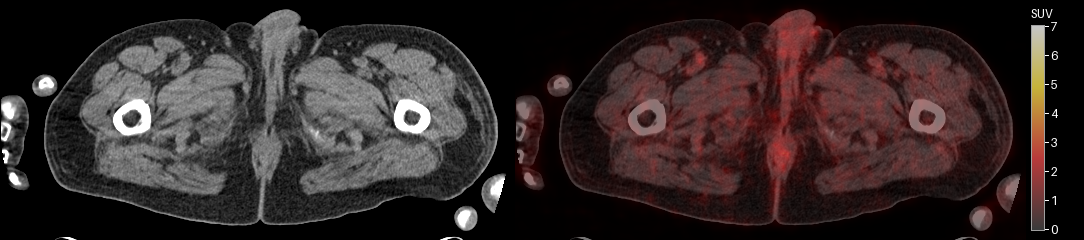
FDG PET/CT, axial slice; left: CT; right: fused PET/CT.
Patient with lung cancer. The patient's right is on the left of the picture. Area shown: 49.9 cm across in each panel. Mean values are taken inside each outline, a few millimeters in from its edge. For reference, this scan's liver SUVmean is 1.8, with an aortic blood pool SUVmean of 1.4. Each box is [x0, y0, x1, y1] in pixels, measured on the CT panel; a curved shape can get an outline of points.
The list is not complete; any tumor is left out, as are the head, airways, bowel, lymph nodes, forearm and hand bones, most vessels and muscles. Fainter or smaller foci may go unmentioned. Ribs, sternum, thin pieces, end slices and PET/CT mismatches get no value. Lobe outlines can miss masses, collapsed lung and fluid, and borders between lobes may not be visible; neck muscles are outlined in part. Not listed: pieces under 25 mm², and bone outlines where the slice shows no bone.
Level of the upper thighs, below the pelvic bones.
Left gluteus maximus [304, 142, 434, 193]: SUVmean 0.7. Right gluteus maximus, [100, 146, 219, 192], SUVmean 0.6. Left femur, [394, 99, 430, 132], SUVmean 0.7. The right femur is at [113, 99, 150, 134], SUVmean 0.5.